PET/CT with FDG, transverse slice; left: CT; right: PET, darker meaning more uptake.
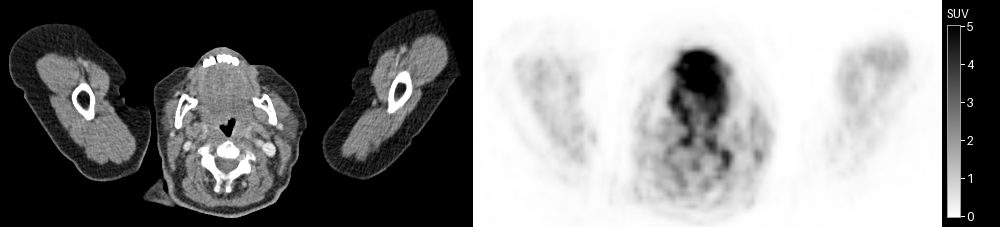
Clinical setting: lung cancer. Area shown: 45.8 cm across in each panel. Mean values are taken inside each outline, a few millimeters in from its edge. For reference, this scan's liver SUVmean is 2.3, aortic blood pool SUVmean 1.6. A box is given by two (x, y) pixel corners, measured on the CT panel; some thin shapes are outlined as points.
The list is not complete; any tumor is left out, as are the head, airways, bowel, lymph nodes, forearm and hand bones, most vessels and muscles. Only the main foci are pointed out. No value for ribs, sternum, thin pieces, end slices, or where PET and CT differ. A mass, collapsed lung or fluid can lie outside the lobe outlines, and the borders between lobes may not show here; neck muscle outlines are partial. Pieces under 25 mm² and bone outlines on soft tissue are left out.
Level of the upper cervical spine.
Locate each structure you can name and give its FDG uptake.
Left humerus, (388, 70)-(412, 112), SUVmean 0.7. The right humerus is at (72, 82)-(94, 119), SUVmean 0.6. Cervical vertebra: (217, 141)-(237, 157) and outline (201, 147) (208, 147) (207, 154) (213, 158) (214, 166) (226, 176) (233, 172) (241, 161) (245, 161) (248, 155) (253, 155) (254, 158) (247, 159) (245, 164) (250, 169) (247, 172) (241, 172) (231, 180) (223, 178) (219, 189) (215, 191) (217, 179) (211, 170) (206, 168) (206, 158) (198, 151) and (226, 185)-(230, 191).
Increased uptake at the level of the upper neck, over 4 cm in front of the spine, near the midline covers (196, 50)-(253, 146) (peak above SUV 5, the top of the scale). There is a focus of increased uptake at the level of the upper neck, left of the midline, next to the spine (peak SUV 4.3 in this picture), at (247, 150)-(257, 167). A focus of increased uptake lies at the level of the upper neck, left of the midline, next to the spine, at (231, 137)-(243, 152); peak SUV 4.2 in this picture. At the edge of a vertebra, degenerative change or muscle can take up FDG; infection, inflammation or a tumor can look the same.